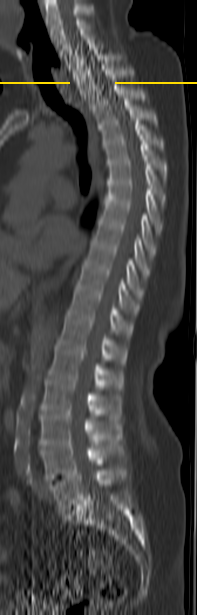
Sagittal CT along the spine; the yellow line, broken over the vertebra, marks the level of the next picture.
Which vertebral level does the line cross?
The line runs through the body of C7.
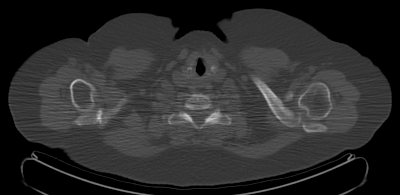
CT, axial slice, bone window.
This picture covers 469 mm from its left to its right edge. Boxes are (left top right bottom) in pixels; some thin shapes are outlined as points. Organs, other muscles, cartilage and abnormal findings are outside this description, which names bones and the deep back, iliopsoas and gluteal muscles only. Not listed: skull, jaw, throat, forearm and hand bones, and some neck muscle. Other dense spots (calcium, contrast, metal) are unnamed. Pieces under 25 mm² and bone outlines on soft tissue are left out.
| Structure | Location |
|---|---|
| C7 vertebra | (170 94 220 109) |
| part of T1 | (206 112 230 124) and (168 113 192 124) |
| left clavicle | outline 256,81 264,84 288,109 298,113 300,122 290,125 277,117 |
| right clavicle | (98 104 120 123) |
| left humerus | (298 82 331 120) |
| right humerus | (70 78 95 112) |
| left scapula | (299 112 325 131) |
| right scapula | (76 108 99 124) |
| left deep back muscles | (203 125 227 144) |
| right deep back muscles | (170 124 192 142) |